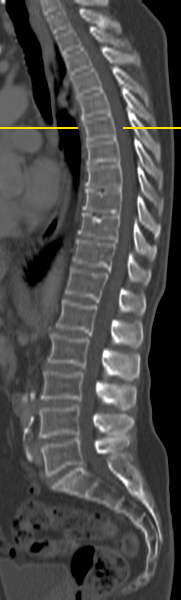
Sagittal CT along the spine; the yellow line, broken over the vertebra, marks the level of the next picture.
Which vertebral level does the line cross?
The line crosses the T6 vertebral body.
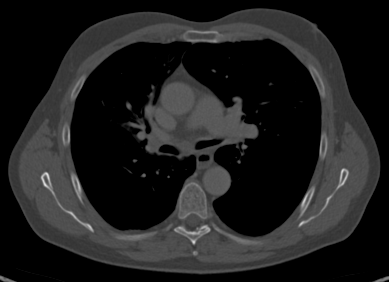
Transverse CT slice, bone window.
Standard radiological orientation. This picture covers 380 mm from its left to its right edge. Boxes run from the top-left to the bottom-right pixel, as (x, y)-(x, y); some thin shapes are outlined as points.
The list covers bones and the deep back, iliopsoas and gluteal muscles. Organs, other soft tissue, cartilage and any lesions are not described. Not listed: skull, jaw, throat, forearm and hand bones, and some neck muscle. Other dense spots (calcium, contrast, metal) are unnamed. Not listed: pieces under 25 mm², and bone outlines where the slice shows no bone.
Labeled structures:
- T6 vertebra: (179, 182)-(207, 218) and (174, 227)-(209, 243)
- Left 4th rib: (310, 67)-(324, 97)
- Left 5th rib: (319, 133)-(326, 160)
- Left 6th rib: (297, 187)-(313, 218)
- Left 7th rib: (213, 224)-(250, 243)
- Right 4th rib: (71, 76)-(84, 100)
- Right 5th rib: (62, 124)-(69, 146)
- Right 6th rib: (71, 173)-(82, 203)
- Right 7th rib: (119, 232)-(156, 240)
- Sternum: (184, 30)-(220, 41)
- Left scapula: outline (343, 168) (348, 171) (344, 183) (337, 189) (318, 215) (299, 225) (301, 220) (315, 215) (322, 208) (326, 199) (336, 188)
- Right scapula: outline (44, 172) (48, 173) (53, 191) (60, 204) (81, 221) (88, 223) (92, 230) (81, 224) (58, 205) (51, 192) (42, 183) (41, 175)
- Left deep back muscles: (199, 235)-(233, 255)
- Right deep back muscles: (150, 235)-(189, 254)